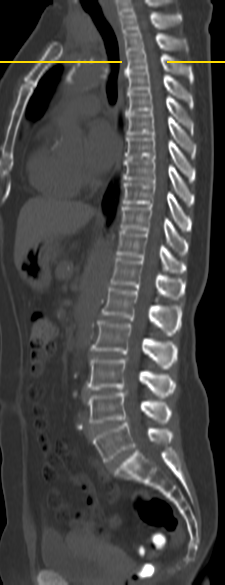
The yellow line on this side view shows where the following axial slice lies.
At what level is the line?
Level: T3.
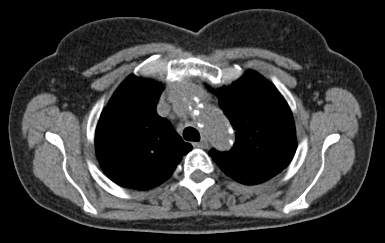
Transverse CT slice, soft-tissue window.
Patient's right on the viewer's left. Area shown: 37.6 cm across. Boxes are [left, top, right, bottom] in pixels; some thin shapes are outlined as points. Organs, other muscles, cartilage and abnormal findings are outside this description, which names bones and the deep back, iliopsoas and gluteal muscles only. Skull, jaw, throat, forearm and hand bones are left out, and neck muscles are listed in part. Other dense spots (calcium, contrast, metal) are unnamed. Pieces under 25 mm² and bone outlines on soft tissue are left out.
| Structure | Location |
|---|---|
| T3 vertebra | [173, 150, 212, 201] |
| sternum | [167, 58, 221, 82] |
| left scapula | outline 332,134 339,137 323,153 322,170 305,196 307,205 284,210 284,206 295,200 314,179 322,164 323,143 |
| right scapula | outline 49,132 62,140 66,171 96,212 84,209 81,193 65,174 62,151 46,137 |
| left deep back muscles | [204, 187, 234, 209] |
| right deep back muscles | [163, 188, 194, 210] |
| right ribs | [133, 63, 142, 73] and [87, 102, 101, 141] and outline 89,163 94,165 102,176 122,188 128,194 128,198 115,195 102,187 93,176 |
| left ribs | [273, 79, 295, 110] and outline 303,142 305,142 305,155 302,162 289,178 284,179 289,172 290,163 295,156 296,150 |